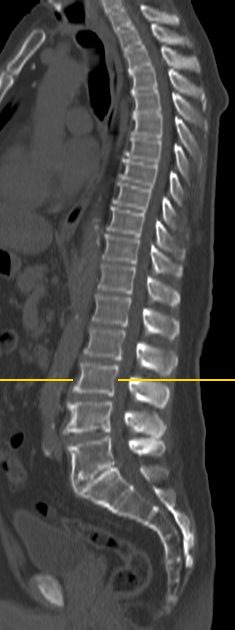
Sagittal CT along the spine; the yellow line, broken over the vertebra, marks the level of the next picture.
The slice is at L3.
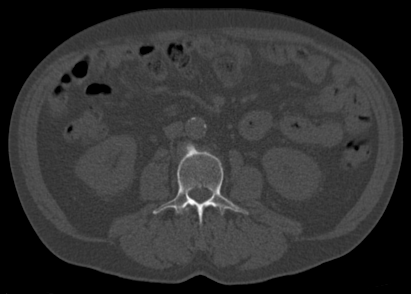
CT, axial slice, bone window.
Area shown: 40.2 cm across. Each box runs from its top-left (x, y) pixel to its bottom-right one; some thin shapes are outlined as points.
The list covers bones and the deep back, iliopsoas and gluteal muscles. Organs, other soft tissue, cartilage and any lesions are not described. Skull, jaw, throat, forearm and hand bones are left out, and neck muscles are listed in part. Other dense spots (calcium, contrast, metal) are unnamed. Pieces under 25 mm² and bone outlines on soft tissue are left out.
[{"structure": "L3 vertebra", "location": "outline (194, 149) (204, 150) (218, 158) (223, 169) (218, 191) (246, 212) (229, 208) (221, 212) (218, 206) (208, 205) (201, 212) (201, 223) (198, 209) (189, 203) (180, 212) (172, 206) (153, 212) (178, 194) (179, 163) (187, 151)"}, {"structure": "left deep back muscles", "location": "(207, 215) to (281, 263)"}, {"structure": "right deep back muscles", "location": "(124, 215) to (197, 263)"}, {"structure": "left psoas", "location": "(228, 152) to (260, 202)"}, {"structure": "right psoas", "location": "(139, 152) to (169, 198)"}]